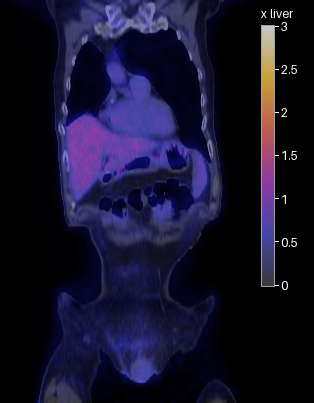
18F-FDG PET/CT, coronal reformat; fused image.
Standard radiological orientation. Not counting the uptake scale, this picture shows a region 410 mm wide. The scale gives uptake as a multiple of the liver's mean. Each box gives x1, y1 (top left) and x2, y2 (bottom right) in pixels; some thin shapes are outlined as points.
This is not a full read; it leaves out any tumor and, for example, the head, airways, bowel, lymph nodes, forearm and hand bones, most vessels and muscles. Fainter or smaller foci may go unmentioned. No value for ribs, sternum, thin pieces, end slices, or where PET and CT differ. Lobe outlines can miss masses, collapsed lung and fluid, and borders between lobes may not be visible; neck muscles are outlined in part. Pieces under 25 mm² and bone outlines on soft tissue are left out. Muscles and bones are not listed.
The plane lies in the front part of the trunk.
Outlined structures:
Liver: x1=67 y1=116 x2=158 y2=199; mean uptake on this slice 0.9 times the whole liver's mean
Left lower lobe: x1=182 y1=131 x2=209 y2=158
Right middle lobe: x1=67 y1=87 x2=109 y2=121; mean uptake 0.1 times the liver's
Left upper lobe: x1=118 y1=28 x2=201 y2=140; mean uptake 0.1 times the liver's
Right upper lobe: x1=70 y1=44 x2=109 y2=96; mean uptake 0.1 times the liver's
Spleen: x1=192 y1=150 x2=207 y2=199; mean uptake 0.7 times the liver's
Stomach: x1=99 y1=141 x2=188 y2=183; mean uptake 0.5 times the liver's
Left thyroid lobe: x1=130 y1=0 x2=137 y2=5
Myocardium: outline 151,97 152,100 166,100 173,109 175,116 175,130 173,133 168,133 167,136 160,136 159,133 152,133 151,130 148,130 141,121 141,106 145,100 150,100
Right atrium: x1=102 y1=91 x2=114 y2=115
Left ventricle: x1=148 y1=103 x2=171 y2=130; mean uptake 0.6 times the liver's
Right ventricle: x1=110 y1=84 x2=152 y2=136; mean uptake 0.7 times the liver's
Aorta: x1=107 y1=62 x2=124 y2=83; mean uptake 0.7 times the liver's
Pulmonary artery: x1=129 y1=75 x2=149 y2=86; mean uptake 0.6 times the liver's